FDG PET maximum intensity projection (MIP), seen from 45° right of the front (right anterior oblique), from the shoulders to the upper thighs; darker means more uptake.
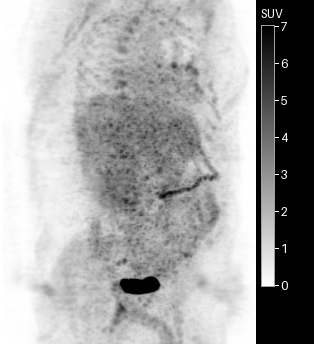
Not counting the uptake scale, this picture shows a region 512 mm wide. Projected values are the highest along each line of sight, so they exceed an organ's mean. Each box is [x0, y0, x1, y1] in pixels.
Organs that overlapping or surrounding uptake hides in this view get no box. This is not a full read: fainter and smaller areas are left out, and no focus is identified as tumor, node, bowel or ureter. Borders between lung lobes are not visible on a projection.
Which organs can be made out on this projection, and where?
Organs that stand out:
- Liver: [75, 94, 209, 221]; around SUV 3.4 as projected
- Left kidney: [148, 146, 187, 207]; SUV up to 5.2 here
- Right kidney: [97, 163, 150, 216]; SUV up to 6.1 here
- Bladder: [115, 272, 162, 299]; peak above the display maximum of SUV 7
A focus of increased uptake lies in the chest, left of the midline, at [169, 61, 178, 69]; SUV up to 5.4 here. A focus of increased uptake lies over the liver, at [155, 167, 163, 174]; SUV up to 5.2 here. There is a focus of increased uptake in the chest, left of the midline (SUV up to 4.7 here), at [186, 62, 199, 75].
Further areas of uptake project over the abdomen or pelvis at [157, 177, 202, 202], [115, 302, 127, 317], [208, 175, 213, 180] and [187, 141, 193, 145]; brightest of these: peak above the display maximum of SUV 7.